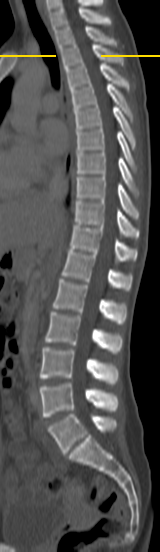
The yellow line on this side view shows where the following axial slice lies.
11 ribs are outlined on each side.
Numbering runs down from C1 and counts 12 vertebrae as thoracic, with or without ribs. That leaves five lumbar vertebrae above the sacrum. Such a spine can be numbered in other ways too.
The line runs through the body of T3.
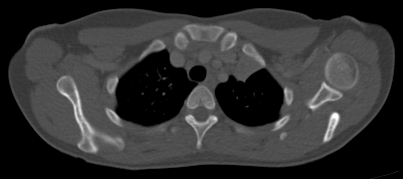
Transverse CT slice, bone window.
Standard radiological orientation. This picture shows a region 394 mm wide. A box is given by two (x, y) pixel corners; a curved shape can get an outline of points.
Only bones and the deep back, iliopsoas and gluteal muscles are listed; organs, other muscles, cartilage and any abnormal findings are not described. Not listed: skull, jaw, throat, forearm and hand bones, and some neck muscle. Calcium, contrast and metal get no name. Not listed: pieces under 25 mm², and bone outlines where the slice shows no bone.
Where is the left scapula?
Outline (324, 79) (343, 93) (326, 108) (338, 113) (340, 120) (331, 138) (322, 143) (327, 111) (314, 112) (305, 100) (319, 89).
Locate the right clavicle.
At (173, 31)-(188, 48).
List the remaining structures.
Right 3rd rib: (106, 108)-(122, 125)
T3 vertebra: (186, 85)-(215, 108) and outline (186, 116) (193, 117) (197, 122) (204, 122) (211, 116) (216, 117) (216, 121) (202, 136) (199, 147) (197, 147) (196, 131) (186, 121)
Left humerus: (324, 52)-(359, 91)
Left clavicle: (220, 31)-(236, 50)
Left deep back muscles: (205, 126)-(235, 148)
Sternum: (183, 24)-(225, 40)
Left 1st rib: (243, 45)-(264, 65)
Right scapula: outline (63, 75) (73, 78) (84, 114) (95, 132) (119, 136) (123, 142) (120, 148) (104, 143) (97, 151) (90, 152) (78, 146) (80, 130) (72, 105) (56, 87)
Right 1st rib: (139, 40)-(164, 59)
Left 3rd rib: (272, 116)-(288, 130)
Right 2nd rib: (106, 77)-(118, 93)
Right deep back muscles: (166, 126)-(195, 148)
Left 2nd rib: (285, 88)-(292, 104)